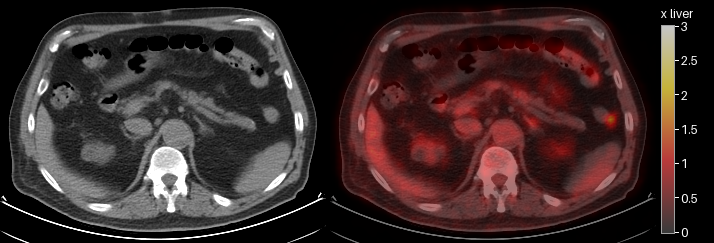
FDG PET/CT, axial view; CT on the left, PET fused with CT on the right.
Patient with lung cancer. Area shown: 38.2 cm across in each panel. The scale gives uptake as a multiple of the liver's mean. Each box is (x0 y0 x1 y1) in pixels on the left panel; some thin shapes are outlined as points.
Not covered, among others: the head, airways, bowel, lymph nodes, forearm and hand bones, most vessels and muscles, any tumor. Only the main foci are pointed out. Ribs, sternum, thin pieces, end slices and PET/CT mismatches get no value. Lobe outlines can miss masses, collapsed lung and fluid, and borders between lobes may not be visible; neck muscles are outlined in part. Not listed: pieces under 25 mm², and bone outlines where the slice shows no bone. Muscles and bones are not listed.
Abdominal level.
| Structure | Location | Uptake |
|---|---|---|
| left adrenal gland | (194 117 209 134) | - |
| right adrenal gland | (122 128 139 142) | - |
| right kidney | (81 142 113 162) | - |
| liver | outline 40,104 51,117 52,144 63,168 101,186 106,190 106,196 91,197 68,191 46,168 37,152 35,138 | here 0.9 times the whole liver's mean |
| pancreas | outline 180,92 194,92 203,98 211,98 215,106 224,112 235,112 248,117 254,122 254,129 228,123 220,111 191,105 182,98 and (155 81 171 92) | mean uptake 0.5 times the liver's |
| spleen | (235 142 290 193) | mean uptake 0.5 times the liver's |
| stomach | (108 52 161 88) | mean uptake 0.2 times the liver's |
| aorta | (163 120 191 146) | mean uptake 0.8 times the liver's |
| inferior vena cava | (125 119 152 136) | mean uptake 0.8 times the liver's |
| portal and splenic vein | (125 99 142 114) and (198 107 225 123) | - |